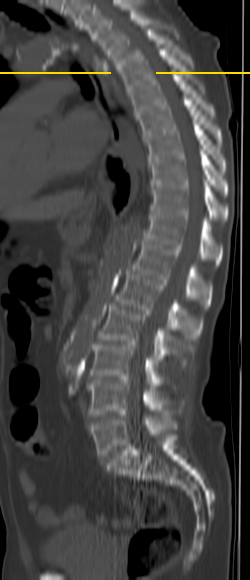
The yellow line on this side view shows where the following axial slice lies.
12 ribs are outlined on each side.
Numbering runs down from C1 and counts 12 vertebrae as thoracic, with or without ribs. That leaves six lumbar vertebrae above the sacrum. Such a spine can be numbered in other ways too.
The line crosses the T6 vertebral body.
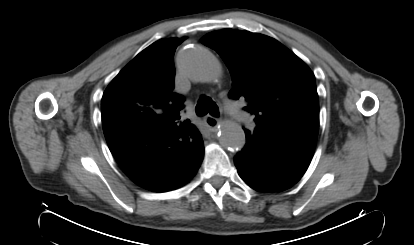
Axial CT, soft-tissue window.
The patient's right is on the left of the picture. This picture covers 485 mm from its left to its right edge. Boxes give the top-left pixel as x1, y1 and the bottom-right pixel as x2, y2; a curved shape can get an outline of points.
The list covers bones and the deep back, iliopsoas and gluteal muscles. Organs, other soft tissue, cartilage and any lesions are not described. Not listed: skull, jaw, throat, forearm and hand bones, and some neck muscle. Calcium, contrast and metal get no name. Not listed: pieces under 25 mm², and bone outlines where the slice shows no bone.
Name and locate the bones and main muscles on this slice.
The T6 vertebra is at x1=204 y1=145 x2=232 y2=177 and x1=205 y1=187 x2=223 y2=207. Part of T7: x1=219 y1=183 x2=249 y2=202 and x1=205 y1=184 x2=214 y2=191. The left 2nd rib is at x1=256 y1=26 x2=276 y2=38. Left 3rd rib: x1=293 y1=49 x2=309 y2=63. The left 4th rib is at x1=315 y1=69 x2=324 y2=79. Left 5th rib: x1=318 y1=86 x2=325 y2=97. Left 6th rib: x1=319 y1=108 x2=325 y2=129. Left 7th rib at outline 318,150 320,152 317,162 309,176 297,191 293,190 286,194 299,186 and x1=230 y1=170 x2=249 y2=191. The right 2nd rib is at x1=134 y1=36 x2=158 y2=55. Right 3rd rib: x1=105 y1=71 x2=118 y2=83. Right 4th rib: x1=93 y1=90 x2=101 y2=102. Right 5th rib at x1=94 y1=110 x2=100 y2=127. Right 6th rib: x1=102 y1=144 x2=119 y2=175. Right 7th rib at outline 200,177 202,177 202,180 187,194 163,199 146,196 147,194 164,194 181,189. Sternum: x1=179 y1=20 x2=232 y2=33. The left humerus is at x1=357 y1=90 x2=378 y2=115. Right humerus: x1=35 y1=91 x2=57 y2=118. The left scapula is at outline 327,172 332,173 332,180 328,184 318,188 312,199 297,213 294,213 308,199 308,195 314,191 322,176. Right scapula: outline 83,156 89,156 93,159 113,193 130,206 131,210 120,204 105,182 83,165 81,160. Left deep back muscles: x1=223 y1=197 x2=251 y2=213. Right deep back muscles at x1=181 y1=193 x2=213 y2=212.